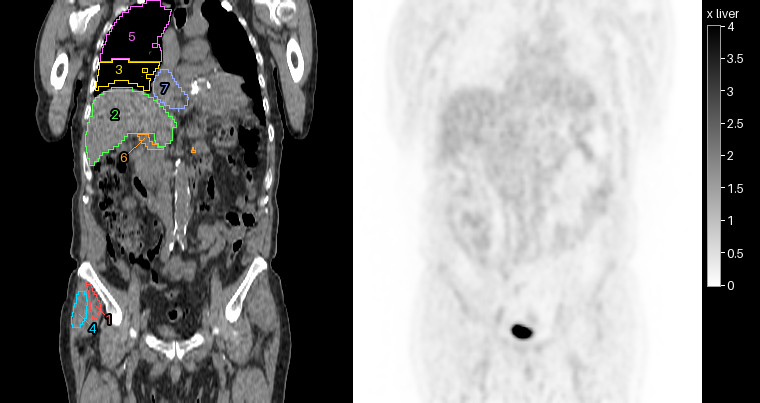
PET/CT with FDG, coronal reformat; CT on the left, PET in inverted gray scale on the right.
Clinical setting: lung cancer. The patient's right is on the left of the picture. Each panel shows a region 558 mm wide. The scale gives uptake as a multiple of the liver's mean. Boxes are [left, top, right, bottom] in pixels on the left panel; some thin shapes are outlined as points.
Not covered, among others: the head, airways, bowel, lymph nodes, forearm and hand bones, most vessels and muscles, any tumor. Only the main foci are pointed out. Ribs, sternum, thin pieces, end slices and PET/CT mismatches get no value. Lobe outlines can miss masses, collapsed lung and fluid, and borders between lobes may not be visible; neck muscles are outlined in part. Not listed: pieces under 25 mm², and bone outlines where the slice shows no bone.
The plane lies in the middle of the trunk.
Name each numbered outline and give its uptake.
1: right gluteus minimus, mean uptake 0.4 times the liver's
2: liver, here 1.0 times the whole liver's mean
3: right middle lobe, mean uptake 0.3 times the liver's
4: right gluteus medius, mean uptake 0.3 times the liver's
5: right upper lobe, mean uptake 0.2 times the liver's
6: portal and splenic vein
7: right atrium, mean uptake 0.8 times the liver's
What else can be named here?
Urinary bladder: [158, 325, 175, 340]; peak above 4 times the liver's mean, the top of the scale
Gallbladder: [117, 144, 127, 149]
Right lower lobe: [113, 81, 127, 86] and [99, 87, 103, 90] and [133, 84, 136, 86]
Left upper lobe: outline 206,0 217,0 227,12 232,12 232,15 242,25 242,30 245,31 251,47 251,55 256,59 256,77 258,78 260,102 264,112 263,124 254,111 253,97 243,90 243,84 246,81 242,75 223,68 218,56 213,52 216,41 213,40 212,36 209,36 210,22 205,12 202,11 203,3; mean uptake 0.3 times the liver's
Pancreas: [139, 150, 163, 183] and [193, 141, 209, 155]; mean uptake 0.8 times the liver's
Stomach: [213, 119, 238, 146] and [190, 131, 193, 136]; mean uptake 0.8 times the liver's
Myocardium: outline 214,72 228,72 229,75 235,75 236,78 239,78 243,93 247,97 247,105 242,111 237,111 236,115 205,115 205,112 199,111 192,102 191,97 195,97 202,106 208,106 209,109 232,109 233,106 239,105 240,97 232,81 228,77 210,77; mean uptake 0.6 times the liver's
Left atrium: outline 184,66 188,66 189,69 197,69 204,80 199,83 199,78 201,77 200,74 180,74 180,69 183,69
Left ventricle: [192, 78, 239, 108]; mean uptake 0.9 times the liver's
Aorta: [174, 159, 190, 236] and [183, 16, 206, 36]; mean uptake 0.8 times the liver's
Left common iliac artery: [178, 234, 186, 249]
Left external iliac artery: [203, 306, 209, 315]
Right iliac artery: outline 175,234 177,240 175,240 172,244 165,261 162,261 161,253 163,247 165,244 169,243 171,237 174,237
Right external iliac artery: [143, 309, 149, 315]
Left external iliac or femoral vein: [202, 312, 209, 327]
Right external iliac or femoral vein: [140, 316, 146, 330]
Inferior vena cava: [157, 175, 171, 236]
Pulmonary artery: [181, 41, 206, 58]; mean uptake 0.8 times the liver's
Left gluteus medius: [256, 278, 273, 318]; mean uptake 0.3 times the liver's
Left gluteus minimus: [246, 281, 261, 321]; mean uptake 0.3 times the liver's
Left iliopsoas: outline 244,272 246,272 245,280 239,284 223,309 222,327 217,327 210,318 213,281 217,281 221,290 225,291 226,287 229,287 230,284 235,284 and [226, 341, 250, 361]; mean uptake 0.4 times the liver's
Right iliopsoas: [103, 278, 138, 327] and [102, 347, 124, 368]; mean uptake 0.5 times the liver's
Left ilium: outline 257,256 263,259 266,268 258,271 253,280 250,281 241,303 239,315 230,321 226,315 227,306 243,281 246,280 252,262; mean uptake 0.6 times the liver's
Left pubic bone: [176, 334, 201, 358]; mean uptake 0.7 times the liver's
Right ilium: outline 83,262 89,262 99,283 105,287 107,293 119,306 121,312 119,324 113,324 109,318 106,311 106,303 103,302 93,284 78,274 78,269 81,268; mean uptake 0.7 times the liver's
Right pubic bone: [147, 334, 174, 358]; mean uptake 0.7 times the liver's
Right acetabulum and superior pubic ramus: [131, 331, 134, 336]
Left femur: [234, 331, 235, 336]
Left humerus: [287, 41, 302, 80] and [276, 0, 294, 21]; mean uptake 0.3 times the liver's
Right humerus: [51, 53, 67, 90]; mean uptake 0.3 times the liver's
Left scapula: outline 254,0 281,0 275,9 275,15 279,24 271,21 267,5 262,5 261,2 254,2
Right scapula: [70, 6, 99, 33] and [68, 0, 75, 2]; mean uptake 0.5 times the liver's
Right ribs: [138, 0, 144, 2] and [116, 6, 126, 15] and [104, 25, 110, 33] and [97, 41, 102, 49] and [93, 59, 98, 71] and [90, 78, 94, 93] and [85, 106, 89, 118] and [84, 153, 90, 177]
Left ribs: [222, 0, 231, 11] and [239, 19, 245, 27] and [249, 34, 255, 46] and [257, 53, 261, 65] and [259, 75, 264, 86] and [263, 100, 267, 111] and [268, 125, 272, 140] and [265, 172, 271, 186]